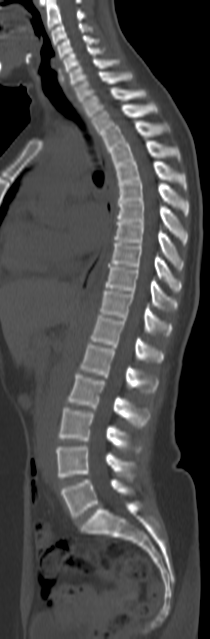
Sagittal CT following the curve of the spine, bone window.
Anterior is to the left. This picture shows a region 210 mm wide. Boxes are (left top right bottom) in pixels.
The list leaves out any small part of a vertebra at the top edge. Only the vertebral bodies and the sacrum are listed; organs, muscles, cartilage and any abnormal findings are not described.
Vertebral bodies, top to bottom:
C2: (46 0 61 29) (cut by the top edge)
C3: (52 27 64 40)
C4: (59 43 70 53)
C5: (64 57 75 68)
C6: (70 69 82 80)
C7: (75 84 91 98)
T1: (85 98 99 114)
T2: (94 114 110 130)
T3: (103 129 123 147)
T4: (111 147 132 164)
T5: (116 165 138 182)
T6: (119 183 141 200)
T7: (119 204 143 221)
T8: (116 222 143 242)
T9: (113 246 141 266)
T10: (108 267 136 290)
T11: (102 294 132 317)
T12: (93 318 123 344)
L1: (83 345 112 374)
L2: (69 375 102 404)
L3: (61 409 92 440)
L4: (58 447 88 476)
L5: (63 481 96 515)
Sacrum and coccyx: (80 501 174 629)